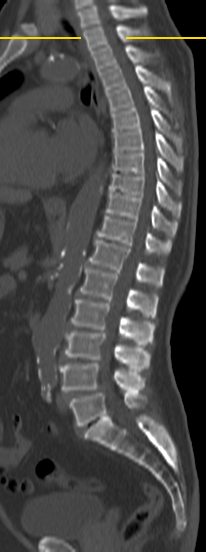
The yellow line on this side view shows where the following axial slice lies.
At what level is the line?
The line runs through the body of T2.
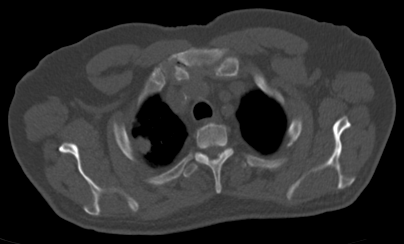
Axial CT, bone window.
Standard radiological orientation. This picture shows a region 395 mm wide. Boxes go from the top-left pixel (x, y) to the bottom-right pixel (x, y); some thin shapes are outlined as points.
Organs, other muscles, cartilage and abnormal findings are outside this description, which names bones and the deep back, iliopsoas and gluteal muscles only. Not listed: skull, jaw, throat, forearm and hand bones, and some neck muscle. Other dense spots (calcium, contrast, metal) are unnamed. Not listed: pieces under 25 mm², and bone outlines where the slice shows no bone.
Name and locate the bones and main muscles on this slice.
Structures:
T2: (197, 123) to (227, 148) and outline (226, 149) (233, 150) (233, 153) (221, 164) (219, 169) (221, 189) (217, 193) (216, 178) (211, 167) (199, 162) (196, 158) (207, 157) (209, 160) (216, 160)
Part of T3: (183, 163) to (196, 176) and (196, 152) to (205, 157)
Left rib 1: (256, 75) to (284, 103)
Left rib 2: (288, 120) to (301, 145)
Left rib 3: (245, 156) to (284, 166)
Right rib 1: outline (157, 67) (161, 67) (164, 77) (161, 89) (149, 92) (137, 105) (146, 83)
Right rib 2: (114, 124) to (133, 160)
Right rib 3: outline (192, 151) (194, 151) (193, 157) (187, 161) (178, 176) (161, 183) (149, 182) (149, 178) (164, 174)
Sternum: (175, 48) to (227, 68)
Left clavicle: (213, 56) to (239, 76)
Right clavicle: (171, 65) to (189, 80)
Left scapula: outline (343, 116) (347, 117) (350, 126) (340, 137) (340, 167) (341, 172) (353, 180) (338, 188) (337, 172) (325, 167) (319, 174) (318, 171) (307, 174) (289, 197) (293, 183) (329, 156) (334, 146) (333, 124)
Right scapula: outline (64, 142) (72, 142) (78, 147) (82, 168) (97, 185) (101, 188) (104, 184) (105, 188) (118, 186) (137, 202) (137, 207) (130, 209) (126, 198) (115, 191) (101, 194) (98, 214) (87, 212) (84, 208) (92, 203) (92, 194) (75, 158) (59, 150)
Left paraspinal muscles: (223, 163) to (250, 189)
Right paraspinal muscles: (180, 167) to (211, 194)